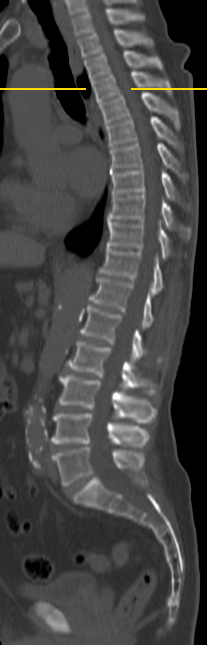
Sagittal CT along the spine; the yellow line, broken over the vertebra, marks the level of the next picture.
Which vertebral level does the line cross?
Level: T4.
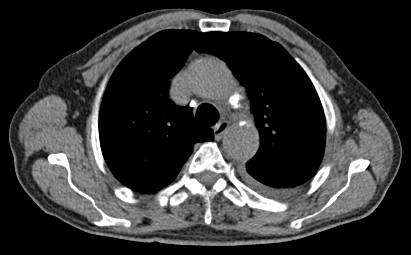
CT, axial slice, soft-tissue window.
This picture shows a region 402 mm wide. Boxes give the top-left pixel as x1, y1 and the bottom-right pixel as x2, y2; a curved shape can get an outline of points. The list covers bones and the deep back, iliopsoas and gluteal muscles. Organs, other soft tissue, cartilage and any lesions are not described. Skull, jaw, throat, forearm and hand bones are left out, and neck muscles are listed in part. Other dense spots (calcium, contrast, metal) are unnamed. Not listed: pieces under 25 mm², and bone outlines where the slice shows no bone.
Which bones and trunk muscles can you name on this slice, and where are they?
[{"structure": "T4 vertebra", "location": "x1=190 y1=142 x2=228 y2=172 and x1=187 y1=182 x2=212 y2=223 and x1=216 y1=185 x2=225 y2=191"}, {"structure": "part of T5", "location": "x1=224 y1=188 x2=245 y2=204 and x1=170 y1=192 x2=186 y2=204 and x1=213 y1=179 x2=225 y2=187 and x1=189 y1=179 x2=200 y2=186"}, {"structure": "left 3rd rib", "location": "outline 308,65 311,68 309,72 315,74 314,80 320,85 331,104 334,115 332,130 327,126 318,91 306,72"}, {"structure": "left 4th rib", "location": "x1=307 y1=167 x2=328 y2=194"}, {"structure": "left 5th rib", "location": "outline 231,169 236,179 247,188 252,202 254,192 285,207 272,211 250,205 227,176"}, {"structure": "right 3rd rib", "location": "x1=92 y1=121 x2=105 y2=172"}, {"structure": "right 4th rib", "location": "x1=116 y1=188 x2=135 y2=201"}, {"structure": "right 5th rib", "location": "x1=159 y1=169 x2=188 y2=204"}, {"structure": "sternum", "location": "x1=199 y1=19 x2=229 y2=31"}, {"structure": "left scapula", "location": "outline 358,159 367,160 367,166 350,176 347,186 334,201 315,215 305,218 298,227 292,226 292,222 319,211 345,186 349,166"}, {"structure": "right scapula", "location": "outline 57,153 66,156 70,180 77,189 90,197 108,216 126,219 129,223 96,223 102,217 101,213 88,198 70,185 66,168 49,161 48,157"}, {"structure": "left deep back muscles", "location": "x1=213 y1=198 x2=246 y2=223"}, {"structure": "right deep back muscles", "location": "x1=170 y1=196 x2=202 y2=221"}]